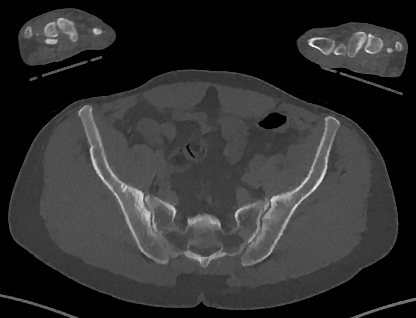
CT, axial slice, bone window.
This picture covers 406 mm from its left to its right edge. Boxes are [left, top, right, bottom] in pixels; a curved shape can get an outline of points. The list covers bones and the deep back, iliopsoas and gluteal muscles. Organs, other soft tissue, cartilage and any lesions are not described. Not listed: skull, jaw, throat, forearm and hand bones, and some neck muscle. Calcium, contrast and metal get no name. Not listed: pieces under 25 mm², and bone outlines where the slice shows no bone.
The slice passes through the pelvis.
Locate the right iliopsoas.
At [100, 125, 159, 186].
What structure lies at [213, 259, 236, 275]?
Left deep back muscles.
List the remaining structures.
Right deep back muscles: [171, 256, 198, 272]
Left ilium: outline 327,115 337,118 339,126 329,149 322,182 296,207 273,251 259,262 244,265 247,250 260,234 263,215 271,206 269,200 290,190 306,176 323,137
Right gluteus minimus: outline 73,122 78,122 81,128 85,154 109,191 110,198 86,183 74,167 68,147 68,130
Right gluteus maximus: [51, 219, 155, 280]
Left gluteus maximus: outline 353,218 361,219 361,229 352,246 343,254 278,280 251,280 251,272 257,268 282,253 329,235
Sacrum: [145, 197, 266, 266]
Right ilium: outline 85,104 91,106 91,116 98,127 108,163 123,180 144,195 145,208 150,212 150,226 164,262 157,262 140,251 120,204 92,166 91,147 79,116 79,109
Right gluteus medius: [45, 131, 127, 237]
Left gluteus medius: outline 353,142 358,142 363,148 367,161 366,190 359,206 292,243 282,244 290,225 344,178 348,150
Left iliopsoas: [254, 125, 323, 192]
Left gluteus minimus: outline 339,130 349,138 341,177 323,197 304,204 327,175 331,147